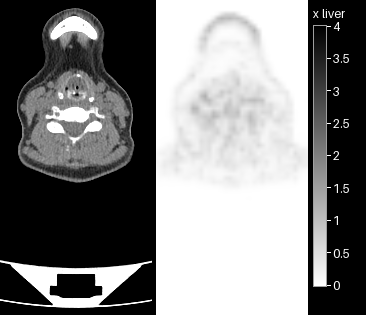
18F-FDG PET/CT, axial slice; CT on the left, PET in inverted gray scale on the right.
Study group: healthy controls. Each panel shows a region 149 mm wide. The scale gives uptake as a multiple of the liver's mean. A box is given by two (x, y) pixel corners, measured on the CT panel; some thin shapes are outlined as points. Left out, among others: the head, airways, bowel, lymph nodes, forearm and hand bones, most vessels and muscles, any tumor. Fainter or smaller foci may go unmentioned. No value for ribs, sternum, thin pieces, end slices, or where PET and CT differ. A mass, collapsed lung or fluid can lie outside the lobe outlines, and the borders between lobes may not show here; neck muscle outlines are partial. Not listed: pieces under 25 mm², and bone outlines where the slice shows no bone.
Level of the middle cervical spine.
[{"structure": "left deep back muscles (part)", "location": "(81, 145)-(94, 157)"}, {"structure": "right deep back muscles (part)", "location": "(49, 146)-(59, 154)"}, {"structure": "cervical vertebrae (parts of two levels)", "location": "(46, 106)-(103, 122) and (48, 122)-(62, 131) and (84, 122)-(100, 131) and (48, 126)-(59, 131) and (71, 137)-(79, 142)", "uptake": "mean uptake 0.8 times the liver's"}]